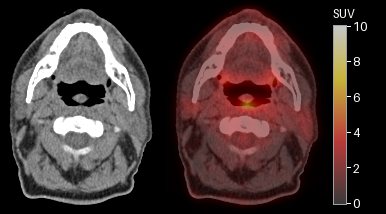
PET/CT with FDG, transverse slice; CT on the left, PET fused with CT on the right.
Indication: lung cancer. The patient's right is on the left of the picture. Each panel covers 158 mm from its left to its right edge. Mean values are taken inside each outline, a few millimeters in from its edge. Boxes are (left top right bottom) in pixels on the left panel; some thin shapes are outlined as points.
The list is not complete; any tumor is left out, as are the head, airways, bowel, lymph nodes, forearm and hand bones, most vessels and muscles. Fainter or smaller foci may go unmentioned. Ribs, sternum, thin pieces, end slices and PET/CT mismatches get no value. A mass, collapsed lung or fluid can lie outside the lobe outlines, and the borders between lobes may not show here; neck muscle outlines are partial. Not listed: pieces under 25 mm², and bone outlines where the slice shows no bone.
Level of the upper cervical spine.
On this slice:
- Cervical vertebrae (parts of two levels): (64 116 93 133) and (54 117 62 132) and (95 122 102 135) and (75 148 88 153)
A focus of increased uptake lies at the level of the upper neck, near the midline, in front of the spine, at (71 97 99 112); SUV up to 6.0 here. There is a focus of increased uptake at the level of the upper neck, left of the midline, in front of the spine (SUV up to 4.3 here), at (96 74 112 85). There is a focus of increased uptake at the level of the upper neck, right of the midline, in front of the spine (SUV up to 4.1 here), at (54 73 66 84).